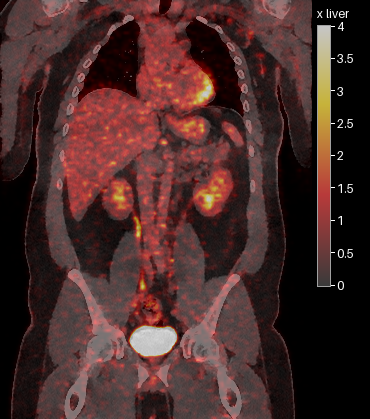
FDG PET/CT, coronal reformat; PET fused with CT.
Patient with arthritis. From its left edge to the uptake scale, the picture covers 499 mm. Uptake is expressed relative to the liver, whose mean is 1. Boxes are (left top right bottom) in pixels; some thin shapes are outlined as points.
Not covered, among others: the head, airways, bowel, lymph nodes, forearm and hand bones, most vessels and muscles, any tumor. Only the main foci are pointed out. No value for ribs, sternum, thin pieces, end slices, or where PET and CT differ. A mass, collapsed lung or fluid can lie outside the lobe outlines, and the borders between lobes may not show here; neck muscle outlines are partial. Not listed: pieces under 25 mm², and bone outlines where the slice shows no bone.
The plane lies in the middle of the trunk.
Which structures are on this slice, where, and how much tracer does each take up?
The left adrenal gland is at (180 153 186 165). Urinary bladder, (131 329 174 358), peak above 4 times the liver's mean, the top of the scale. Left kidney (193 165 231 215): mean uptake 1.7 times the liver's. Right kidney (103 178 132 219): mean uptake 1.4 times the liver's. The liver is at (66 89 159 219), here 1.0 times the whole liver's mean. Left lower lobe: (224 104 242 114). The right lower lobe is at (77 89 90 99). The right middle lobe is at (83 61 135 93), mean uptake 0.3 times the liver's. The left upper lobe is at (186 20 242 105), mean uptake 0.2 times the liver's. Right upper lobe, (93 21 139 65), mean uptake 0.2 times the liver's. Pancreas (187 143 228 162): mean uptake 0.6 times the liver's. Spleen, (222 123 242 145), mean uptake 1.1 times the liver's. The stomach is at (168 115 209 144), mean uptake 1.4 times the liver's. Left thyroid lobe (168 0 182 13): mean uptake 1.0 times the liver's. Right thyroid lobe (147 0 158 10): mean uptake 0.7 times the liver's. The myocardium is at outline 185,65 199,66 209,76 213,85 212,97 208,102 194,109 176,109 171,103 172,100 174,103 189,105 203,99 206,94 206,85 201,75 194,70 179,73 180,68, mean uptake 2.1 times the liver's. Left atrium: (166 81 177 98). Right atrium (135 69 164 105): mean uptake 1.1 times the liver's. Left ventricle (171 71 205 104): mean uptake 1.4 times the liver's. Aorta, (145 26 173 77) and (158 160 172 230), mean uptake 1.0 times the liver's. Left iliac artery (161 238 176 313): mean uptake 0.6 times the liver's. Right iliac artery: (143 260 151 274) and (134 285 142 298). Left common iliac vein, (152 241 161 264), mean uptake 1.0 times the liver's. The left external iliac vein is at (173 309 181 320). The right common iliac vein is at (143 241 151 260). The right iliac vein is at (129 298 137 310). The inferior vena cava is at (135 136 157 238) and (146 103 158 110), mean uptake 0.8 times the liver's. Portal and splenic vein at (188 141 216 150). Pulmonary artery (165 45 182 63): mean uptake 0.8 times the liver's. Left gluteus medius, (226 286 255 342), mean uptake 0.3 times the liver's. The right gluteus medius is at (48 288 73 352), mean uptake 0.2 times the liver's. The left gluteus minimus is at (218 294 234 345), mean uptake 0.3 times the liver's. Right gluteus minimus, (71 283 87 333), mean uptake 0.3 times the liver's. Left iliopsoas (173 225 229 325) and (222 354 225 357): mean uptake 0.3 times the liver's. The right iliopsoas is at (83 234 140 327), mean uptake 0.2 times the liver's. Left ilium and acetabulum outline 235,273 239,278 228,290 221,303 214,325 214,332 210,335 202,335 195,344 191,345 189,357 184,357 182,351 178,350 183,334 186,330 193,329 194,326 201,323 229,276: mean uptake 0.5 times the liver's. Left pubic bone (155 364 168 385): mean uptake 0.5 times the liver's. The right ilium and acetabulum are at outline 71,269 78,269 106,322 121,331 130,354 122,354 120,358 117,358 114,345 107,342 106,339 95,337 91,330 93,329 93,323 91,322 91,315 85,296 79,285 68,275 68,271, mean uptake 0.5 times the liver's. The right pubic bone is at (138 364 148 387). Left femur, outline 204,336 212,336 216,341 219,362 237,385 242,403 235,418 232,417 222,403 215,366 207,362 201,362 194,357 194,344 196,340, mean uptake 0.3 times the liver's. Right femur outline 96,335 106,336 111,340 113,349 111,358 95,362 90,366 87,371 84,399 78,414 75,418 66,418 65,396 77,378 79,371 85,367 88,341 91,336: mean uptake 0.3 times the liver's. Left humerus (262 0 290 18): mean uptake 0.5 times the liver's. Right humerus (42 0 68 15): mean uptake 0.5 times the liver's. Right scapula at (68 0 72 4). Right ribs at (122 14 132 23) and (108 25 114 34) and (93 45 99 52) and (83 60 90 67) and (77 74 83 82) and (72 88 78 97) and (66 104 72 114) and (63 124 67 135) and (60 151 62 160) and (57 179 62 188). Left ribs: (196 16 206 23) and (214 26 222 33) and (226 43 234 50) and (233 56 240 64) and (237 70 243 79) and (241 85 246 93) and (243 101 248 110) and (246 120 250 132) and (249 146 252 155) and (250 181 254 192).
Increased uptake in or close to the left kidney lies at (196 190 220 208), (210 186 217 190) and (217 178 222 183); highest among them: peak above 4 times the liver's mean, the top of the scale. Increased uptake in or close to the right kidney lies at (113 186 123 208); peak uptake 3.3 times the liver's mean.
There is a focus of increased uptake at the level of the chest, 14 cm left of the midline (peak uptake 1.9 times the liver's mean), at (248 31 252 38).
Further areas of uptake in the abdomen or pelvis: (133 216 140 237) and (140 279 144 289); brightest of these: peak uptake 3.3 times the liver's mean.